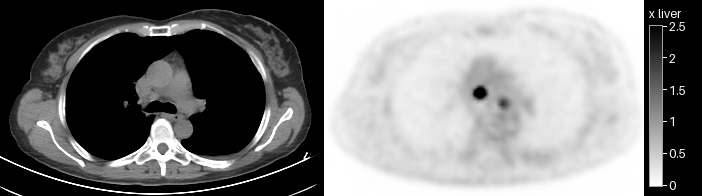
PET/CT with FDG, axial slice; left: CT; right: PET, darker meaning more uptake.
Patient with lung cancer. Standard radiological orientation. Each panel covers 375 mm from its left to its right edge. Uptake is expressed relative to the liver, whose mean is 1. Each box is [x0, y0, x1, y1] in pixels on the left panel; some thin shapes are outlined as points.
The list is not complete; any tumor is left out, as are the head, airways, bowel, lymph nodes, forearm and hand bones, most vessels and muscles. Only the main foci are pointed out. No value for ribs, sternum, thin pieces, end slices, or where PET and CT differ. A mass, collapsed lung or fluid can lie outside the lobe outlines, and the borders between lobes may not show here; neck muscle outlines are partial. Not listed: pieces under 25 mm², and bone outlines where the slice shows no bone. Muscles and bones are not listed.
The slice passes through the chest.
Outlined structures:
Lower lobe of the left lung: [182, 120, 255, 156]; about 0.3 x liver
Lower lobe of the right lung: outline 150,124 144,143 136,150 115,159 104,159 95,155 126,142
Upper lobe of the left lung: [170, 30, 264, 130]; about 0.2 x liver
Upper lobe of the right lung: [67, 33, 173, 154]; about 0.2 x liver
Aorta: [147, 61, 172, 87] and [174, 119, 192, 138]; about 0.8 x liver
Pulmonary artery: [169, 72, 195, 111]; about 0.8 x liver
Focal uptake in the chest, near the midline, next to the aorta, at [148, 87, 163, 99]: peak above the display maximum of 2.5 x liver.